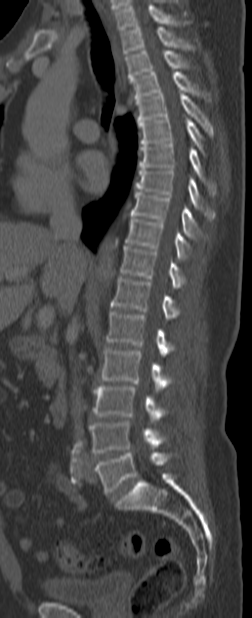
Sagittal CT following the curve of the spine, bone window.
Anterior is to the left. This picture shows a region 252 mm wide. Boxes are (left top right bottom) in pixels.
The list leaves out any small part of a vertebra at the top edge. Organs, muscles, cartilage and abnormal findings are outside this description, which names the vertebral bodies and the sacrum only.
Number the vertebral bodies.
The vertebral bodies shown are:
- T1: (115 9 136 28)
- T2: (122 29 142 50)
- T3: (128 54 150 74)
- T4: (134 75 158 95)
- T5: (139 96 166 119)
- T6: (143 120 170 143)
- T7: (143 144 174 167)
- T8: (142 171 172 194)
- T9: (135 195 167 218)
- T10: (128 219 161 247)
- T11: (122 249 155 275)
- T12: (112 279 149 308)
- L1: (108 313 144 344)
- L2: (103 351 139 380)
- L3: (95 387 133 416)
- L4: (91 423 129 452)
- L5: (97 455 134 490)
- Sacrum and coccyx: (115 474 211 608)